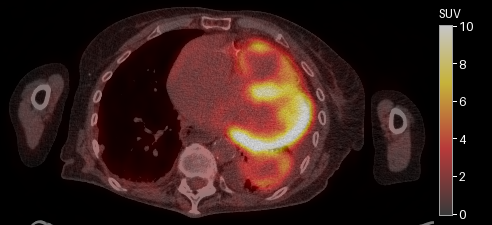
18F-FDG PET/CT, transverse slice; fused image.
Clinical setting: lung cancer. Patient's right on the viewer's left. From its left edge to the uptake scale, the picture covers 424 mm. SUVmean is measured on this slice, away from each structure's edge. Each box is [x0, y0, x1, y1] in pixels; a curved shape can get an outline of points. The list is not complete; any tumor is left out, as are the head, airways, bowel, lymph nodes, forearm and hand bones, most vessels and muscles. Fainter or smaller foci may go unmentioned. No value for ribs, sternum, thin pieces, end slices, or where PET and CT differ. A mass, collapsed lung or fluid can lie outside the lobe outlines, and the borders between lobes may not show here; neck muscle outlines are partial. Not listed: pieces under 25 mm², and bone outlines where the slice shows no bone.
Chest.
[{"structure": "right lower lobe", "location": "[101, 110, 180, 177]", "uptake": "SUVmean 0.6"}, {"structure": "right middle lobe", "location": "[100, 30, 201, 127]", "uptake": "SUVmean 0.5"}, {"structure": "right upper lobe", "location": "[146, 30, 196, 46]"}, {"structure": "myocardium", "location": "outline 265,77 290,80 310,110 301,130 289,142 252,146 243,143 236,131 255,139 282,136 298,113 297,100 285,88 250,92 240,87", "uptake": "SUVmean 7.6"}, {"structure": "left atrium", "location": "[190, 102, 233, 127]", "uptake": "SUVmean 2.2"}, {"structure": "right atrium", "location": "[168, 40, 224, 109]", "uptake": "SUVmean 1.7"}, {"structure": "left ventricle", "location": "[230, 88, 297, 138]", "uptake": "SUVmean 4.1"}, {"structure": "right ventricle", "location": "[220, 41, 292, 84]", "uptake": "SUVmean 3.3"}, {"structure": "aorta", "location": "[213, 137, 236, 161]", "uptake": "SUVmean 1.5"}, {"structure": "left deep back muscles", "location": "[200, 196, 245, 210]", "uptake": "SUVmean 1.0"}, {"structure": "right deep back muscles", "location": "[149, 191, 189, 209]", "uptake": "SUVmean 1.0"}, {"structure": "left humerus", "location": "[389, 108, 406, 133]", "uptake": "SUVmean 0.4"}, {"structure": "right humerus", "location": "[31, 84, 50, 109]", "uptake": "SUVmean 0.4"}, {"structure": "sternum", "location": "[201, 17, 231, 29]"}, {"structure": "vertebrae (parts of two levels)", "location": "[186, 145, 216, 176] and [179, 181, 189, 190] and [199, 184, 215, 192] and [177, 188, 212, 212]"}, {"structure": "right ribs", "location": "[148, 27, 161, 38] and [117, 51, 130, 63] and [102, 71, 112, 81] and [94, 91, 101, 103] and [91, 113, 96, 126] and [93, 140, 98, 158] and [109, 179, 125, 190]"}, {"structure": "left ribs", "location": "[276, 34, 289, 47] and [302, 62, 313, 76] and [317, 88, 324, 99] and [319, 111, 324, 124] and [313, 133, 318, 146] and [300, 157, 309, 173] and [220, 178, 229, 191] and [266, 188, 285, 200]"}]
A focus of increased uptake lies in the chest, left of the midline, at [239, 152, 294, 190]; peak SUV 5.9 in this picture.